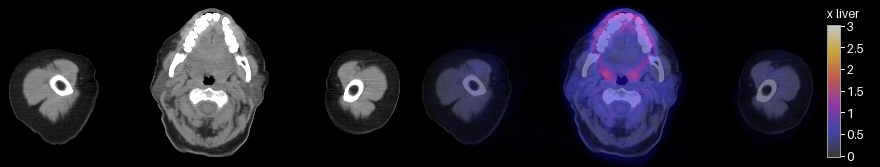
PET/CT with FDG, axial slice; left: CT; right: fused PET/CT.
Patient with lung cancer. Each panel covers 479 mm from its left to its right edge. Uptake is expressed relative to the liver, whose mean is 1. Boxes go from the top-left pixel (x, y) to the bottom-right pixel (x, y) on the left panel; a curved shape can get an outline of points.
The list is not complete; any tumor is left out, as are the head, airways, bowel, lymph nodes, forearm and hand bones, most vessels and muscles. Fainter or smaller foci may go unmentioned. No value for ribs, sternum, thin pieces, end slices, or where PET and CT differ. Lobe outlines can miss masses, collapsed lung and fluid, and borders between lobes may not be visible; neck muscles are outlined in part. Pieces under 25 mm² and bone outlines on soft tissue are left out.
Level of the upper cervical spine.
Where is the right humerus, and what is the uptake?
At (49, 75) to (71, 94); about 0.3 x liver.
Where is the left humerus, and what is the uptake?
At (344, 79) to (363, 100); about 0.1 x liver.
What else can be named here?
Cervical vertebra: (191, 89) to (226, 105)